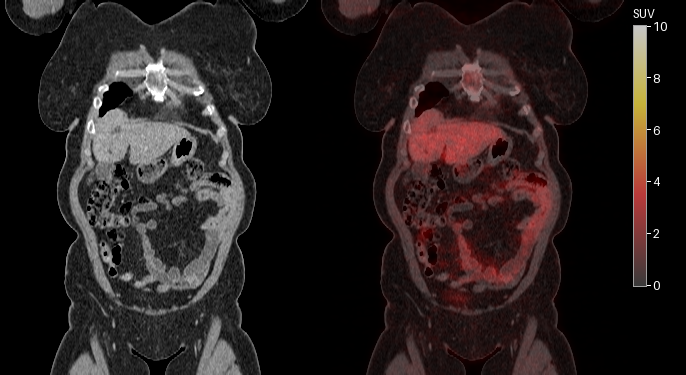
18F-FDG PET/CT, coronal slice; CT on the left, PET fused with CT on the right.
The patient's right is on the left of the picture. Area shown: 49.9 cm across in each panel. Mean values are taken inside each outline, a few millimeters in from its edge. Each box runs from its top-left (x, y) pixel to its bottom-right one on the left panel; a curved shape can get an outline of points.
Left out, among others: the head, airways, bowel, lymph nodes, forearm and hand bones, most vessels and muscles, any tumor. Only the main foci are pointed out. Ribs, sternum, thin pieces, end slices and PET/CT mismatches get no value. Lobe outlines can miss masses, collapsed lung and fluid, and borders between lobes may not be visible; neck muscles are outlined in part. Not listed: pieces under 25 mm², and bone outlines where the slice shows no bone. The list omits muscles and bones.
The plane lies in the front part of the trunk.
Gallbladder (96, 161) to (113, 177): SUVmean 0.9. The liver is at (92, 109) to (189, 164), SUVmean 2.5. The right middle lobe is at (100, 84) to (131, 115). The stomach is at (136, 159) to (167, 183) and (171, 137) to (195, 166), SUVmean 0.8.